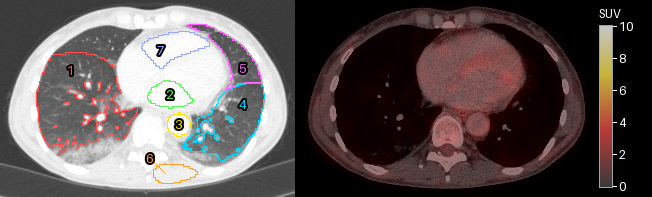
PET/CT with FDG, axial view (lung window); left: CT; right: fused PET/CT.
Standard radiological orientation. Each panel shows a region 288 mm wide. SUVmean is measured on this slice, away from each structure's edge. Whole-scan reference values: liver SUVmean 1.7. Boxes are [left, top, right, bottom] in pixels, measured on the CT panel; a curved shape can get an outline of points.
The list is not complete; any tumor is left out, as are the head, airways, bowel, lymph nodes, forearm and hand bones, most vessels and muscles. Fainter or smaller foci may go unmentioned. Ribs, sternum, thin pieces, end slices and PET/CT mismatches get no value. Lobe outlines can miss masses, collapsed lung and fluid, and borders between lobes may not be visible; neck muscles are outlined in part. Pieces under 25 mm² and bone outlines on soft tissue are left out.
Chest.
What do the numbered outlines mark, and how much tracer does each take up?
1: lower lobe of the right lung, mean SUV 0.3, well below the liver
2: left atrium, mean SUV 1.1, below the liver
3: aorta, mean SUV 1.4, below the liver
4: lower lobe of the left lung, mean SUV 0.4, well below the liver
5: upper lobe of the left lung, mean SUV 0.3, well below the liver
6: left paraspinal muscles, mean SUV 0.6
7: right ventricle, mean SUV 1.1, below the liver
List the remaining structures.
Middle lobe of the right lung: [54, 26, 141, 65]; mean SUV 0.3, well below the liver
Heart muscle: outline 210,46 226,58 229,77 217,96 198,105 193,101 206,94 218,80 218,63 212,57 205,57 192,66 175,66 164,71 164,67 175,58; mean SUV 1.8, similar to the liver
Right atrium: [116, 46, 160, 100]; mean SUV 1.1, below the liver
Left ventricle: [164, 58, 218, 99]; mean SUV 1.5, similar to the liver
Right paraspinal muscles: [98, 161, 143, 182]; mean SUV 0.6
Sternum: [143, 21, 156, 27]
Vertebra: [133, 115, 163, 146] and [128, 152, 166, 170]; mean SUV 1.7
Right ribs: [42, 49, 53, 62] and [31, 77, 39, 90] and [31, 106, 38, 119] and [37, 133, 46, 150] and [66, 164, 87, 173]
Left ribs: [245, 45, 257, 60] and [263, 80, 269, 92] and [261, 111, 266, 124] and [242, 139, 255, 156] and [204, 168, 222, 174]